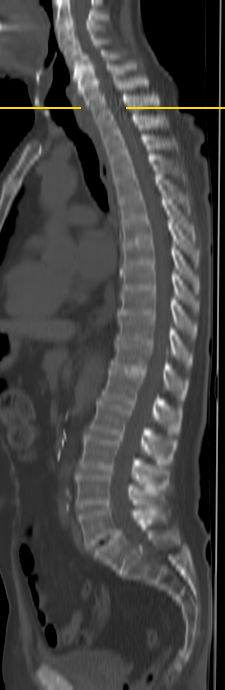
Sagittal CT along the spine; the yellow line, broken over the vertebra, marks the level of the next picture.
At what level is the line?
The line crosses the T1 vertebral body.
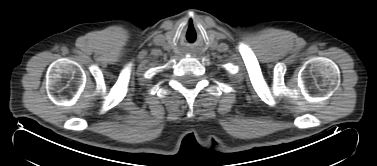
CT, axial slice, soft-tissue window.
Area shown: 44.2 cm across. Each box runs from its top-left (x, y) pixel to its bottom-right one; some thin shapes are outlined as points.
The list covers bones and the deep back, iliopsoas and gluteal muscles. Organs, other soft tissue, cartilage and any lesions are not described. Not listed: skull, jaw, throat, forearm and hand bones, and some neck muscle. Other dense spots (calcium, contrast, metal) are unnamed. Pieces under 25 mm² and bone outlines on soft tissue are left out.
Structures:
- T1: (174, 58) to (204, 75) and outline (170, 81) (190, 90) (194, 89) (198, 83) (207, 82) (194, 97) (190, 116) (188, 116) (189, 106) (186, 98) (169, 84)
- Part of T2: (208, 86) to (220, 95) and (157, 88) to (167, 96)
- Left rib 1: (224, 64) to (237, 73) and (202, 58) to (207, 65)
- Left rib 2: (215, 80) to (231, 91)
- Right rib 1: (145, 59) to (175, 77)
- Right rib 2: (150, 79) to (167, 93)
- Left clavicle: outline (242, 45) (252, 53) (265, 83) (280, 98) (274, 105) (265, 102) (257, 93) (240, 50)
- Right clavicle: (100, 70) to (127, 111)
- Left humerus: (297, 58) to (338, 102)
- Right humerus: (46, 59) to (85, 106)
- Left scapula: (272, 65) to (300, 100) and (295, 113) to (319, 126)
- Right scapula: outline (92, 67) (95, 67) (100, 72) (106, 90) (99, 96) (93, 95) (88, 98) (85, 96) (93, 95) (99, 90) (99, 85) (91, 70) and (65, 117) to (86, 129)
- Left paraspinal muscles: (196, 93) to (216, 114)
- Right paraspinal muscles: (161, 92) to (183, 114)